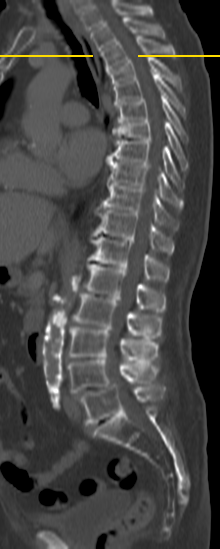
The yellow line on this side view shows where the following axial slice lies.
Level: T3.
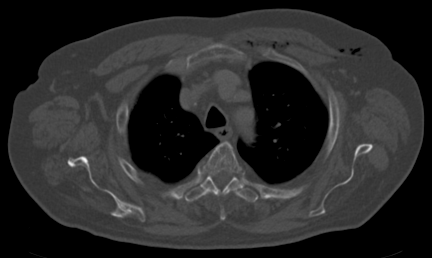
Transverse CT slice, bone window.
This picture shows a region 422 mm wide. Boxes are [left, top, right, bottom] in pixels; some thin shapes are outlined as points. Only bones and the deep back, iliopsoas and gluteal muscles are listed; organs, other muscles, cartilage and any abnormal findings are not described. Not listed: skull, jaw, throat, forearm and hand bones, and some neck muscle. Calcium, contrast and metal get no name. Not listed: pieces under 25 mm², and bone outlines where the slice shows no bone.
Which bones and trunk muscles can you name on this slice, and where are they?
[{"structure": "T3 vertebra", "location": "[203, 141, 239, 173] and [220, 202, 224, 219]"}, {"structure": "part of T4", "location": "[185, 175, 219, 201] and [222, 177, 256, 201]"}, {"structure": "left 2nd rib", "location": "[273, 51, 310, 77]"}, {"structure": "left 3rd rib", "location": "[325, 100, 338, 157]"}, {"structure": "left 4th rib", "location": "[255, 185, 301, 197]"}, {"structure": "right 2nd rib", "location": "[116, 103, 127, 133]"}, {"structure": "right 3rd rib", "location": "[119, 158, 142, 184]"}, {"structure": "right 4th rib", "location": "[167, 186, 184, 197] and [188, 169, 202, 185]"}, {"structure": "sternum", "location": "outline 213,45 221,45 227,49 234,50 238,52 240,54 240,56 239,57 228,57 227,56 223,56 222,57 211,58 210,57 207,57 205,55 200,53 197,55 194,62 190,66 186,67 186,60 188,57 192,55 199,54 204,49"}, {"structure": "left scapula", "location": "outline 360,144 370,144 372,147 355,158 352,177 346,183 334,187 327,194 323,201 324,212 310,215 309,213 321,204 325,195 334,186 350,176 354,152"}, {"structure": "right scapula", "location": "outline 80,156 88,160 91,177 99,188 140,206 143,216 137,212 123,216 111,214 116,207 113,197 94,185 84,166 68,164 70,158"}, {"structure": "left deep back muscles", "location": "[227, 197, 266, 219]"}, {"structure": "right deep back muscles", "location": "[180, 195, 216, 221]"}]